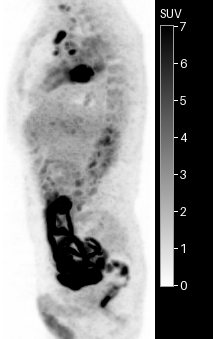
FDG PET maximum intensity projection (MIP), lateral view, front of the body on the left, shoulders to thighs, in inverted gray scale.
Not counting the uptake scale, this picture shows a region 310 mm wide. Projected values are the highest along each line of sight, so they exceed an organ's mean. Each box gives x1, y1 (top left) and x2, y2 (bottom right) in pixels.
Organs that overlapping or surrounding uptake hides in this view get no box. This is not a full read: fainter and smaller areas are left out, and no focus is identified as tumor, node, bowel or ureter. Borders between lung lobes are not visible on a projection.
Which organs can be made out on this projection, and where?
Organs that stand out:
Urinary bladder: x1=52 y1=251 x2=120 y2=293; peak above SUV 7, the top of the scale
Kidney region: x1=79 y1=121 x2=123 y2=185; peak SUV 6.4 in this picture
An area of increased uptake lies at the level of the chest, covering x1=43 y1=36 x2=108 y2=93; peak above SUV 7, the top of the scale. Focal uptake at the level of the lower neck, at x1=57 y1=4 x2=66 y2=12: peak SUV 4.8 in this picture. Focal uptake at the level of the region below the hip bones, at x1=46 y1=316 x2=56 y2=327: peak SUV 4.7 in this picture. Focal uptake at the level of the region below the hip bones, at x1=57 y1=323 x2=69 y2=338: peak SUV 4.4 in this picture. Focal uptake at the level of the lower neck, at x1=65 y1=5 x2=71 y2=12: peak SUV 4.1 in this picture. A focus of increased uptake lies at the level of the chest, at x1=69 y1=17 x2=76 y2=23; peak SUV 3.9 in this picture.
Further increased uptake at x1=98 y1=284 x2=119 y2=309 and x1=74 y1=179 x2=83 y2=186 (highest among them: peak above SUV 7, the top of the scale) lies outside the named organs, though on this projection it may overlap them. There is also increased uptake at x1=43 y1=189 x2=108 y2=259, x1=111 y1=260 x2=129 y2=276 and x1=53 y1=263 x2=55 y2=267 on this projection (highest among them: peak above SUV 7, the top of the scale).